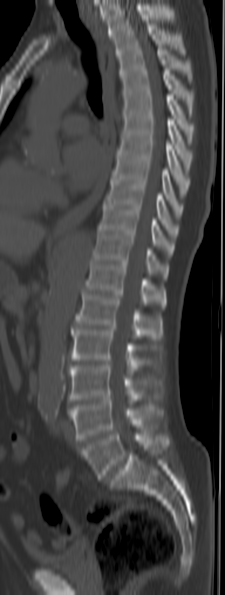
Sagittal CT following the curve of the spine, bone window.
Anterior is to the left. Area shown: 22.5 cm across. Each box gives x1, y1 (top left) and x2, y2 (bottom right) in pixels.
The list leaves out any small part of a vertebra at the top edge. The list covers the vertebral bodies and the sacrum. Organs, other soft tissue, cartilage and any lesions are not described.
Vertebral bodies, top to bottom:
C7: x1=100 y1=0 x2=119 y2=11 (only partly shown)
T1: x1=107 y1=10 x2=128 y2=31
T2: x1=115 y1=33 x2=137 y2=49
T3: x1=120 y1=50 x2=143 y2=70
T4: x1=122 y1=74 x2=148 y2=94
T5: x1=124 y1=94 x2=151 y2=114
T6: x1=124 y1=115 x2=153 y2=134
T7: x1=121 y1=138 x2=152 y2=159
T8: x1=114 y1=155 x2=149 y2=184
T9: x1=109 y1=184 x2=143 y2=206
T10: x1=101 y1=205 x2=138 y2=234
T11: x1=94 y1=235 x2=133 y2=260
T12: x1=86 y1=265 x2=125 y2=294
L1: x1=77 y1=295 x2=117 y2=324
L2: x1=73 y1=330 x2=111 y2=359
L3: x1=71 y1=365 x2=109 y2=399
L4: x1=73 y1=404 x2=111 y2=439
L5: x1=86 y1=435 x2=123 y2=479
Sacrum and coccyx: x1=110 y1=455 x2=195 y2=584